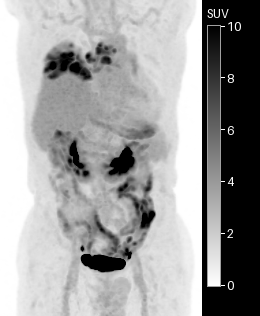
MIP of an FDG PET scan, seen from the front, from the shoulders to the upper thighs; darker means more uptake.
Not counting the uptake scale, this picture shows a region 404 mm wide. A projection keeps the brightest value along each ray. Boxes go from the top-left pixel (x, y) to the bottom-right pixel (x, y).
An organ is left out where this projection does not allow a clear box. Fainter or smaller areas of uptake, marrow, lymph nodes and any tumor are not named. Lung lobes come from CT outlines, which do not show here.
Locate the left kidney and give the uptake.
At (114, 139) to (143, 178); peak above SUV 10, the top of the scale.
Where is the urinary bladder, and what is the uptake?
At (80, 250) to (126, 274); peak above SUV 10, the top of the scale.
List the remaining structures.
Right kidney: (56, 128) to (86, 181); peak above SUV 10, the top of the scale
Increased uptake in the chest, right of the midline covers (43, 43) to (92, 81) (peak above SUV 10, the top of the scale). Focal uptake in the chest, near the midline, at (94, 44) to (113, 65): peak SUV 9.7 in this picture. Focal uptake in the lower chest or upper abdomen, right of the midline, at (54, 129) to (70, 145): peak SUV 8.7 in this picture.
Further areas of uptake project over the abdomen or pelvis at (115, 176) to (155, 230), (92, 212) to (119, 253), (102, 149) to (125, 178), (116, 242) to (133, 259), (83, 221) to (91, 233) and (86, 241) to (93, 251); brightest of these: peak above SUV 10, the top of the scale.